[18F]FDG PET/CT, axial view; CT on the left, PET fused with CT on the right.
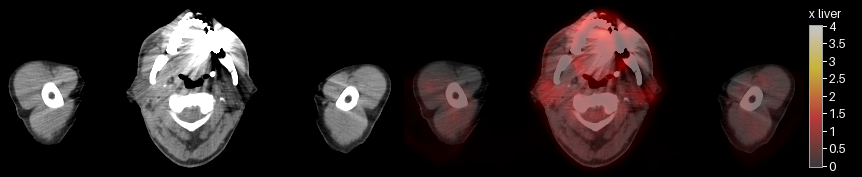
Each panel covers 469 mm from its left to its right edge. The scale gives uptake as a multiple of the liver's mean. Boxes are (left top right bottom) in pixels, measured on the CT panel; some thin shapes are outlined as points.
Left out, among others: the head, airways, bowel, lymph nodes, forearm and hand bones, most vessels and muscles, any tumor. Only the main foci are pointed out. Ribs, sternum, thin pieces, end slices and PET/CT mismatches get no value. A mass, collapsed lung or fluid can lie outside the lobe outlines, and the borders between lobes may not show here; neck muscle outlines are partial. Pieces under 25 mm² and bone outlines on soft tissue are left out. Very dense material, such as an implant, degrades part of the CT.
Level of the upper cervical spine.
The left humerus is at (337 86 358 109), about 0.3 x liver. Right humerus, (42 82 62 107), about 0.4 x liver. Cervical vertebrae (parts of two levels) at (200 93 213 110) and (179 94 204 109) and (169 95 180 110) and (174 117 207 130).
A focus of increased uptake lies at the level of the upper neck, over 4 cm in front of the spine, near the midline, at (191 29 203 37); up to 1.7 x liver. Focal uptake at the level of the upper neck, over 4 cm in front of the spine, at (173 19 184 28): up to 1.6 x liver.